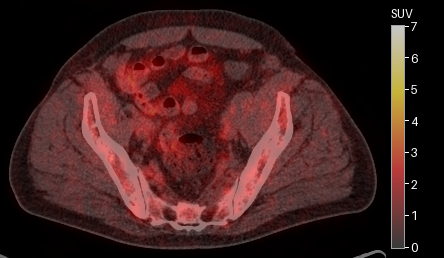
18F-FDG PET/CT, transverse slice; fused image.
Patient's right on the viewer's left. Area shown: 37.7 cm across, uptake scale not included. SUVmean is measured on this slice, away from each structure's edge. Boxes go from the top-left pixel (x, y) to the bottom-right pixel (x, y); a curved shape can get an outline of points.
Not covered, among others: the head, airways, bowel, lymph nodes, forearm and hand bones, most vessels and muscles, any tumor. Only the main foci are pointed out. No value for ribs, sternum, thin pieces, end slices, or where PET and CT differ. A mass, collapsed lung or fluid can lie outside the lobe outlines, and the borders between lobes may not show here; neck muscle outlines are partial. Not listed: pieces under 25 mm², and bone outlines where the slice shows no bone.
Pelvis.
Left iliac artery: (222, 108) to (230, 121). The right iliac artery is at (139, 114) to (152, 127). Left iliac vein: (224, 121) to (237, 138). The right iliac vein is at (136, 122) to (149, 138). Left gluteus maximus outline (330, 178) (343, 178) (347, 182) (346, 192) (340, 197) (282, 210) (257, 226) (239, 229) (239, 224) (248, 215) (282, 191): SUVmean about 0.7. Right gluteus maximus, outline (33, 173) (73, 182) (109, 199) (134, 215) (143, 232) (121, 229) (51, 200) (36, 186), SUVmean about 0.7. Left gluteus medius, (270, 94) to (344, 187), SUVmean about 0.8. Right gluteus medius outline (56, 94) (64, 98) (61, 133) (67, 146) (82, 161) (107, 176) (114, 187) (102, 189) (78, 178) (47, 172) (34, 164) (31, 153) (34, 134) (42, 110): SUVmean about 0.8. Left gluteus minimus (278, 93) to (309, 163): SUVmean about 0.9. Right gluteus minimus, outline (71, 90) (80, 94) (81, 133) (101, 164) (88, 161) (68, 137) (65, 116), SUVmean about 0.9. The left iliopsoas is at (228, 71) to (292, 140), SUVmean about 1.2. The right iliopsoas is at (85, 76) to (132, 141), SUVmean about 1.5. Left ilium outline (279, 91) (289, 96) (291, 138) (272, 164) (254, 200) (235, 218) (233, 199) (239, 179) (251, 151) (275, 117): SUVmean about 1.8. Right ilium outline (90, 91) (97, 99) (101, 126) (126, 151) (127, 158) (137, 170) (143, 198) (141, 217) (125, 204) (104, 161) (82, 133) (84, 99): SUVmean about 1.8. Sacrum outline (139, 171) (150, 192) (168, 205) (184, 202) (204, 207) (200, 213) (200, 220) (204, 222) (213, 220) (219, 209) (218, 202) (237, 181) (230, 201) (232, 218) (227, 218) (224, 224) (207, 224) (200, 230) (176, 229) (167, 221) (151, 224) (151, 218) (145, 215): SUVmean about 1.6.